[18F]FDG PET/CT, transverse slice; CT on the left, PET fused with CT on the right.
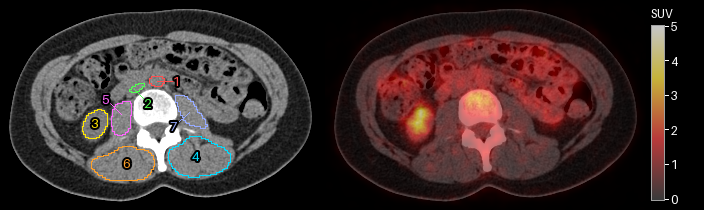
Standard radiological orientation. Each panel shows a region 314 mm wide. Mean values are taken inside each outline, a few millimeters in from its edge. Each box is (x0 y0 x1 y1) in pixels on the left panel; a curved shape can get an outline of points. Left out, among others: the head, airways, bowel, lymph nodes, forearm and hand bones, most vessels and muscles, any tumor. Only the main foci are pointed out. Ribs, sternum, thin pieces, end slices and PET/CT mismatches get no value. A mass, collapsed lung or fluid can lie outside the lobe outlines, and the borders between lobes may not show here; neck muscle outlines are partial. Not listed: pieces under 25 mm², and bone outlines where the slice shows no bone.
Abdominal level.
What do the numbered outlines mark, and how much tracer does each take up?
1: aorta
2: inferior vena cava
3: right kidney, SUVmean 3.1
4: left deep back muscles, SUVmean 0.4
5: right psoas, SUVmean 0.6
6: right deep back muscles, SUVmean 0.5
7: left psoas, SUVmean 0.6
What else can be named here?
Vertebrae (parts of two levels): (134 90 181 142) and (137 129 148 145) and outline 166,135 174,139 174,143 164,150 162,160 165,169 158,169 157,153 150,146 143,146 143,143 148,136 159,144; SUVmean 2.3
On PET there is increased uptake at (94 110 97 117), in or next to the right kidney (peak SUV 4.3 in this picture).